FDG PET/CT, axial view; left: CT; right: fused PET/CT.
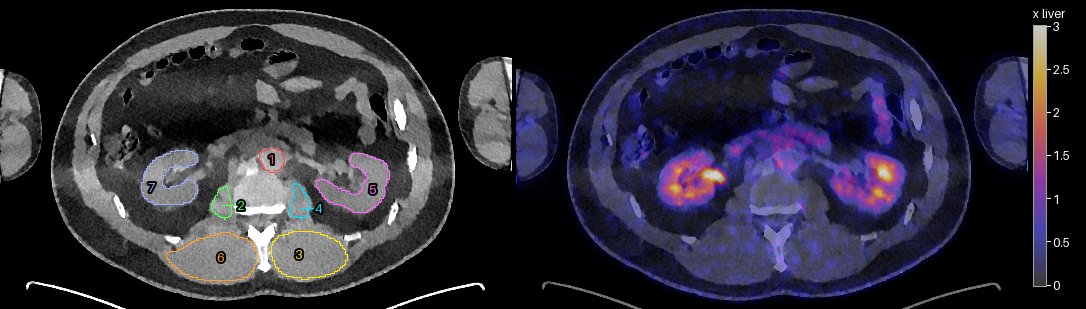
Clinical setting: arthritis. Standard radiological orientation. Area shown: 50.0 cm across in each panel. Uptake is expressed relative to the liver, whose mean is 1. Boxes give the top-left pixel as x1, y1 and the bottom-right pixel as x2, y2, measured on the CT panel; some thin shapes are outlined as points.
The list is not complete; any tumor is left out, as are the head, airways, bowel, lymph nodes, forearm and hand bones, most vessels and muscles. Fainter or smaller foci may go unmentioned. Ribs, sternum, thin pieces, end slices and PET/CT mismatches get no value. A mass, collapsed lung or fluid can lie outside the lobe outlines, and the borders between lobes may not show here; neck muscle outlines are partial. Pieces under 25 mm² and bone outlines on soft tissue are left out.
Abdominal level.
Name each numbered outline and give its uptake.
1: aorta, mean uptake 0.8 times the liver's
2: right psoas, mean uptake 0.2 times the liver's
3: left deep back muscles, mean uptake 0.3 times the liver's
4: left psoas, mean uptake 0.1 times the liver's
5: left kidney, mean uptake 1.4 times the liver's
6: right deep back muscles, mean uptake 0.2 times the liver's
7: right kidney, mean uptake 1.4 times the liver's
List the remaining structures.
Inferior vena cava: x1=236 y1=143 x2=251 y2=157
Vertebrae (parts of two levels): x1=247 y1=170 x2=260 y2=178 and x1=252 y1=209 x2=275 y2=213 and x1=247 y1=226 x2=274 y2=270; mean uptake 0.5 times the liver's
Right ribs: x1=91 y1=131 x2=96 y2=147 and x1=115 y1=197 x2=125 y2=217 and x1=166 y1=237 x2=180 y2=242
Left ribs: x1=409 y1=148 x2=416 y2=170 and x1=388 y1=204 x2=397 y2=224 and x1=345 y1=234 x2=359 y2=240
Increased uptake in or close to the left kidney lies at x1=357 y1=189 x2=367 y2=196 and x1=361 y1=164 x2=375 y2=180; highest among them: peak above 3 times the liver's mean, the top of the scale. On PET there is increased uptake at x1=153 y1=184 x2=164 y2=193, x1=170 y1=192 x2=177 y2=196 and x1=185 y1=168 x2=208 y2=182, in or next to the right kidney (brightest of these: peak above 3 times the liver's mean, the top of the scale).